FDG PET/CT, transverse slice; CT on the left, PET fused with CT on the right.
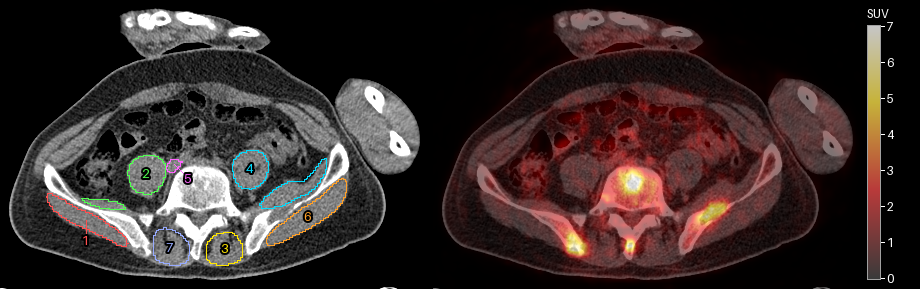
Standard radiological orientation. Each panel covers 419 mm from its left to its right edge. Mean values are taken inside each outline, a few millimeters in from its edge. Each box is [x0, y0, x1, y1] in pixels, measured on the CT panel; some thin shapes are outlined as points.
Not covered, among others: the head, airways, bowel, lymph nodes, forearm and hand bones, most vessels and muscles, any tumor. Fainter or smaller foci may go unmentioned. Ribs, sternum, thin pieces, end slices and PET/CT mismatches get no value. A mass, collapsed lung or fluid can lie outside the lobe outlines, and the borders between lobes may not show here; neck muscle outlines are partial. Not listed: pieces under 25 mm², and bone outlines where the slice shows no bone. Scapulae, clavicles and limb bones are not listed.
Pelvic level.
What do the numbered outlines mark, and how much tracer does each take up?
1: right gluteus medius, SUVmean about 0.6
2: right psoas and iliacus, SUVmean about 0.8
3: left deep back muscles, SUVmean about 0.8
4: left psoas and iliacus, SUVmean about 0.8
5: right iliac vein
6: left gluteus medius, SUVmean about 0.8
7: right deep back muscles, SUVmean about 0.9
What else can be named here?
Left iliac artery: [213, 156, 223, 166]
Right iliac artery: [176, 150, 192, 162]
Left iliac vein: [187, 158, 212, 165]
Left hip bone: outline 336,143 345,149 348,158 346,171 320,194 287,212 285,218 280,218 269,229 258,248 247,254 246,238 256,216 267,210 277,213 279,211 274,208 288,208 311,195 323,182; SUVmean about 1.5 away from the focus
Right hip bone: outline 46,164 54,167 65,188 81,203 131,216 148,240 149,254 141,254 127,236 105,218 52,191 44,180; SUVmean about 1.5 away from the focus
Sacrum: [139, 213, 152, 225] and [241, 212, 249, 220]
Vertebra: [156, 166, 238, 215] and outline 178,215 186,216 196,229 200,229 213,215 222,219 223,225 212,228 202,241 197,259 190,252 195,240 186,234 182,226 175,225; SUVmean about 2.7 away from the focus
A focus of increased uptake lies in the spine, at [186, 170, 211, 193]; peak over SUV 7, where the scale ends. There is a focus of increased uptake in the right hip bone (peak SUV 6.6 in this picture), at [134, 233, 152, 253]. There is a focus of increased uptake at the edge of the left hip bone (peak SUV 6.3 in this picture), at [264, 204, 292, 222].